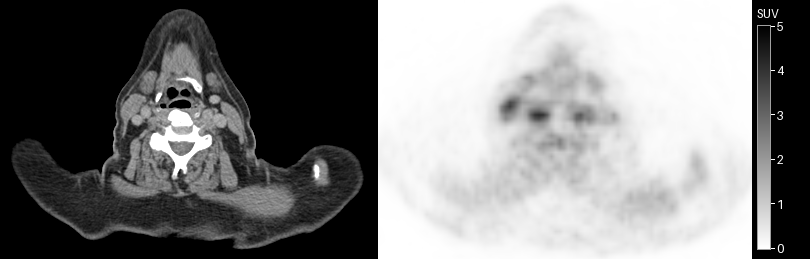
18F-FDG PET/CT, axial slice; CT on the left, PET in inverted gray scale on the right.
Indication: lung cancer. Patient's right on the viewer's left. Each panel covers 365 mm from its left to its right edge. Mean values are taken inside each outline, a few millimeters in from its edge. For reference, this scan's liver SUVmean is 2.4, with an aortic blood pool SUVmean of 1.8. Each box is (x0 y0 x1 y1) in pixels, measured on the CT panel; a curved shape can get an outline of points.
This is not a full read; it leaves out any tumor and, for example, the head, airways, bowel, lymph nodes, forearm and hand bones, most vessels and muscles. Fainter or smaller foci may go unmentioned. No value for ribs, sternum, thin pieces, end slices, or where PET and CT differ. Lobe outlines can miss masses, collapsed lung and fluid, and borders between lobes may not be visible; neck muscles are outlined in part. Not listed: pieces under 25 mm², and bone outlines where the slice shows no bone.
Middle of the neck.
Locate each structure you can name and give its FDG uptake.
Outlined structures:
Left clavicle: (314 166 319 177)
Cervical vertebrae (parts of two levels): (169 111 191 125) and outline 168,126 175,136 188,136 196,126 198,137 210,136 211,140 207,147 188,157 187,170 183,173 183,169 178,168 176,178 172,176 174,159 167,151 149,144 154,132 165,137; SUVmean 1.4
A focus of increased uptake lies in the middle of the neck, right of the midline, next to the spine, at (154 112 167 119); peak SUV 4.1 in this picture.